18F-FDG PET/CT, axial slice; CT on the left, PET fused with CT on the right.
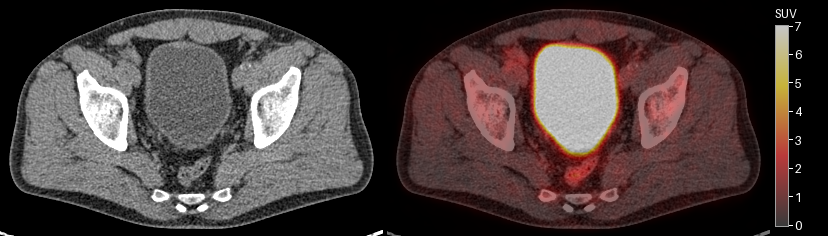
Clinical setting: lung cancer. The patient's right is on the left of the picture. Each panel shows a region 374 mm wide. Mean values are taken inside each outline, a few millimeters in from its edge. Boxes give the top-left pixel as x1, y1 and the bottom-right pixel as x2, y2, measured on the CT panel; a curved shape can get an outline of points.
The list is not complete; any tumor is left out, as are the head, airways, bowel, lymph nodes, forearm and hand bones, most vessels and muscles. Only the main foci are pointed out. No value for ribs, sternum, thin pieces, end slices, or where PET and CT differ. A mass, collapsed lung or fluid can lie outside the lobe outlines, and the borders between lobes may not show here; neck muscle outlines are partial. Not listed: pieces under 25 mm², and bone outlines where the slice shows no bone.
The slice passes through the pelvis.
The urinary bladder is at x1=146 y1=44 x2=230 y2=140, peak over SUV 7, where the scale ends. The left external iliac artery is at x1=240 y1=59 x2=252 y2=69. The right external iliac artery is at x1=117 y1=59 x2=127 y2=68. The left external iliac vein is at x1=233 y1=67 x2=244 y2=88. Right external iliac vein at x1=125 y1=64 x2=139 y2=84. Left gluteus maximus x1=231 y1=144 x2=356 y2=211: SUVmean about 0.5. Right gluteus maximus x1=25 y1=142 x2=153 y2=212: SUVmean about 0.5. Left gluteus medius, x1=277 y1=70 x2=347 y2=158, SUVmean about 0.7. The right gluteus medius is at x1=27 y1=81 x2=73 y2=157, SUVmean about 0.7. The left gluteus minimus is at outline 310,67 315,70 312,114 298,134 284,140 301,106 305,72, SUVmean about 0.8. Right gluteus minimus outline 62,73 69,76 78,114 98,141 80,137 60,117 56,85: SUVmean about 0.8. Left iliopsoas x1=245 y1=44 x2=304 y2=88: SUVmean about 0.7. The right iliopsoas is at x1=71 y1=52 x2=127 y2=89, SUVmean about 0.9. Left ilium, x1=251 y1=67 x2=300 y2=148, SUVmean about 1.2. Right ilium x1=77 y1=70 x2=127 y2=151: SUVmean about 1.2. Sacrum x1=177 y1=193 x2=207 y2=211 and x1=211 y1=189 x2=230 y2=200 and x1=151 y1=190 x2=170 y2=200: SUVmean about 1.0.
On PET there is increased uptake at x1=147 y1=44 x2=230 y2=154, in or next to the urinary bladder (peak over SUV 7, where the scale ends).